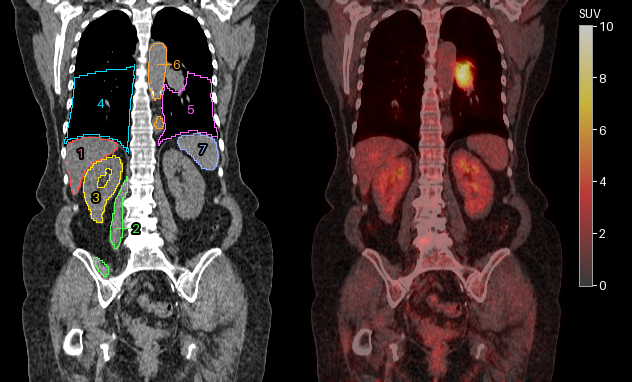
18F-FDG PET/CT, coronal slice; left: CT; right: fused PET/CT.
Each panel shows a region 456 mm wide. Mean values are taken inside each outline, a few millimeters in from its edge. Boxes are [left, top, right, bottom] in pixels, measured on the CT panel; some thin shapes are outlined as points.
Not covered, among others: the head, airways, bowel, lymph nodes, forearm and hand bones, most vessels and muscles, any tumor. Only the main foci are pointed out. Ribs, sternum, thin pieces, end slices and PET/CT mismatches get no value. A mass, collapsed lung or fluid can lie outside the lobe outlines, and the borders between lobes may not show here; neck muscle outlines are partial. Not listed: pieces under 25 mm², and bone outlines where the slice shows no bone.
The plane lies in the back part of the trunk.
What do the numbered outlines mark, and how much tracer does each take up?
1: liver, SUVmean about 2.2
2: right psoas and iliacus, SUVmean about 0.9
3: right kidney, SUVmean about 2.9
4: right lower lobe, SUVmean about 0.7
5: left lower lobe, SUVmean about 0.7
6: aorta, SUVmean about 1.8
7: spleen, SUVmean about 2.0
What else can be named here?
Left kidney: [162, 148, 204, 218]; SUVmean about 2.9
Left upper lobe: [151, 7, 212, 78]; SUVmean about 0.5
Right upper lobe: [74, 11, 136, 76]; SUVmean about 0.5
Left gluteus maximus: [206, 307, 244, 381]; SUVmean about 0.9
Right gluteus maximus: [52, 303, 58, 317] and [73, 376, 84, 381]
Left gluteus medius: [200, 255, 243, 323]; SUVmean about 1.2
Right gluteus medius: [53, 257, 92, 327]; SUVmean about 1.0
Left psoas: [156, 174, 174, 237]; SUVmean about 0.8
Left iliacus: [189, 255, 199, 263]
Left ilium: outline 213,247 217,247 221,252 213,257 203,268 198,279 196,295 193,300 187,300 178,291 177,286 187,272 193,271 204,253; SUVmean about 1.7
Left ischium: [187, 345, 194, 357]
Right ilium: outline 76,249 87,251 87,254 92,258 96,271 103,279 110,279 116,288 113,299 106,306 102,306 99,302 97,285 93,275 88,271 81,258 74,256 73,253; SUVmean about 1.6
Right ischium: [100, 345, 108, 360]
Right hip bone: [112, 333, 114, 338]
Sacrum: outline 157,251 162,253 173,266 180,266 188,270 180,277 177,285 168,276 168,273 162,269 139,269 138,271 129,272 122,279 119,289 112,282 111,277 119,275 126,269 128,258 131,255 139,258 142,255 143,257 148,257 149,253 155,255; SUVmean about 1.8
Right femur: [63, 328, 81, 355]; SUVmean about 0.8
Left humerus: [221, 0, 239, 6]
Right humerus: [47, 0, 58, 5]
Left scapula: [201, 0, 231, 21]; SUVmean about 1.1
Right scapula: outline 62,0 66,0 73,7 80,6 81,10 79,14 76,14 67,22 64,30 59,64 59,93 56,93 54,85 54,52 56,36 60,31 62,22 60,15 54,9; SUVmean about 1.2
Vertebrae (parts of 17 levels): [117, 0, 134, 5] and [147, 0, 161, 3] and [132, 7, 151, 23] and [135, 24, 150, 35] and [138, 36, 149, 48] and [139, 49, 146, 59] and [137, 60, 145, 72] and [135, 73, 145, 85] and [133, 86, 148, 98] and [131, 99, 150, 113] and [131, 114, 152, 128] and [130, 131, 153, 145] and [130, 148, 155, 162] and [129, 165, 153, 183] and [124, 184, 153, 203] and [123, 202, 155, 220] and [153, 202, 155, 207] and [124, 219, 155, 242] and [128, 234, 163, 254]; SUVmean about 2.0
Right ribs: [93, 9, 105, 16] and [124, 9, 130, 14] and [82, 21, 87, 27] and [74, 34, 80, 40] and [72, 49, 75, 57] and [69, 66, 73, 72] and [68, 81, 72, 89] and [67, 99, 71, 109] and [62, 122, 66, 132] and [62, 148, 64, 156] and [63, 174, 66, 183] and [74, 204, 77, 207]
Left ribs: [152, 6, 161, 12] and [178, 6, 191, 14] and [197, 17, 202, 23] and [204, 30, 209, 36] and [208, 43, 213, 53] and [212, 60, 216, 68] and [212, 75, 216, 85] and [212, 94, 216, 102] and [214, 114, 218, 126] and [219, 139, 222, 149] and [218, 167, 221, 175]
On PET there is increased uptake at [169, 159, 189, 173] and [181, 182, 189, 190], in or next to the left kidney (highest among them: peak SUV 5.2 in this picture). On PET there is increased uptake at [96, 174, 97, 179] and [101, 167, 114, 183], in or next to the right kidney (highest among them: peak SUV 5.1 in this picture).
Focal uptake in the left lung field, in or next to the left lower lobe, at [164, 58, 185, 89]: peak SUV 9.3 in this picture.